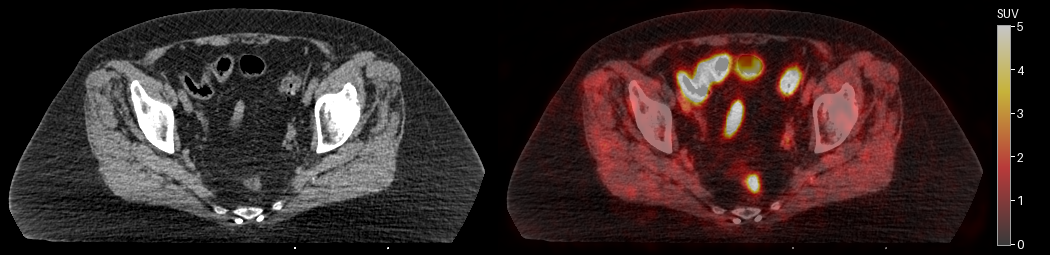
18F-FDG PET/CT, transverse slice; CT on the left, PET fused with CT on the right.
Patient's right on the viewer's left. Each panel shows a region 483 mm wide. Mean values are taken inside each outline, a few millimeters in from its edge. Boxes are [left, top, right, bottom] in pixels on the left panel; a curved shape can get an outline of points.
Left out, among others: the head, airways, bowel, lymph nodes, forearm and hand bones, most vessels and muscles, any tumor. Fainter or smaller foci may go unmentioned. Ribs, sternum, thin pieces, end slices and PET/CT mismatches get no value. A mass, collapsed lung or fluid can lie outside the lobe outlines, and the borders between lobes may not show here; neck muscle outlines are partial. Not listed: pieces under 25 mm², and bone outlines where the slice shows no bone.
Pelvic level.
The left external iliac or femoral artery is at [308, 78, 318, 87]. Right external iliac artery: [178, 88, 186, 100]. Left external iliac or femoral vein at [302, 85, 312, 104]. Right external iliac vein: [182, 98, 192, 112]. Left gluteus maximus, [287, 142, 395, 212], SUVmean 1.0. The right gluteus maximus is at outline 96,152 130,162 144,172 180,185 211,215 119,194 102,177, SUVmean 1.0. Left gluteus medius, outline 384,104 388,105 397,121 394,141 372,154 342,158 369,134, SUVmean 1.1. Right gluteus medius outline 91,90 100,92 118,129 157,162 157,169 137,158 113,157 96,149 87,129 87,98: SUVmean 1.2. Left gluteus minimus: outline 376,82 383,85 383,97 368,126 355,137 356,124 372,98. The right gluteus minimus is at outline 111,84 120,87 127,111 143,132 146,143 133,137 119,118 108,94, SUVmean 0.8. The left iliopsoas is at [318, 58, 364, 92], SUVmean 1.1. Right iliopsoas [122, 67, 174, 104]: SUVmean 0.9. Left ilium and acetabulum, [315, 82, 360, 152], SUVmean 0.9. Right ilium [130, 81, 174, 152]: SUVmean 0.9. Sacrum: [233, 207, 263, 223] and [273, 201, 281, 209] and [215, 207, 226, 214].
There is increased uptake outside the named organs at [180, 55, 229, 101] and [251, 176, 259, 190] (highest among them: peak above SUV 5, the top of the scale). Uptake is also increased at [229, 102, 243, 134], [283, 71, 300, 92] and [245, 71, 257, 75] (highest among them: peak above SUV 5, the top of the scale).